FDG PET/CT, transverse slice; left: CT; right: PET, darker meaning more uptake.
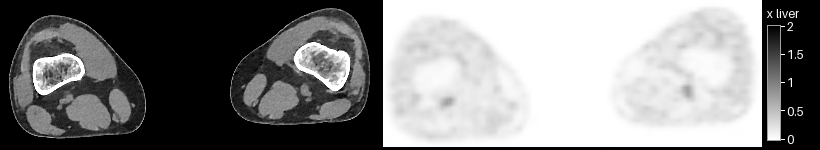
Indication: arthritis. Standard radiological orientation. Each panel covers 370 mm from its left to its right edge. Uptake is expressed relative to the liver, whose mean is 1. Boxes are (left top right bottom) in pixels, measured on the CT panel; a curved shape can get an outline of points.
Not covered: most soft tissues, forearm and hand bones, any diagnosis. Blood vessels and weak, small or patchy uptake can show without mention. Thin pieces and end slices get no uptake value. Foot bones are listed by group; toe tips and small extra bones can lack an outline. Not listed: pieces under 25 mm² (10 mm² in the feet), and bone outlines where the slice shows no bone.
Thighs.
Left femur (294 41 349 90): mean uptake 0.1 times the liver's. Right femur (32 53 84 93): mean uptake 0.1 times the liver's.